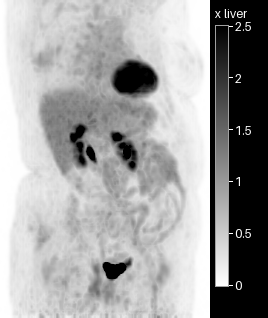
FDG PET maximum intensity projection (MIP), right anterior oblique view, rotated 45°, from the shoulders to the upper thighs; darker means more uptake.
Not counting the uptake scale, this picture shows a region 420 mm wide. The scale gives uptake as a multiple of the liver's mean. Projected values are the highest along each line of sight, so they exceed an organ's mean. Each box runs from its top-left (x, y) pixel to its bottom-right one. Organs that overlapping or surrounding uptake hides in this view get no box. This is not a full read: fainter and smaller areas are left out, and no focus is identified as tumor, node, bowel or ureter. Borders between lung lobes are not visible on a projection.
Heart, (89, 54) to (159, 98), peak over 2.5 x liver, where the scale ends. Liver (36, 85) to (146, 183): projected value about 1.1 x the liver's mean. Right kidney, (52, 117) to (97, 173), peak over 2.5 x liver, where the scale ends. Left kidney, (104, 124) to (144, 178), peak over 2.5 x liver, where the scale ends. Urinary bladder (101, 259) to (132, 280): peak over 2.5 x liver, where the scale ends.